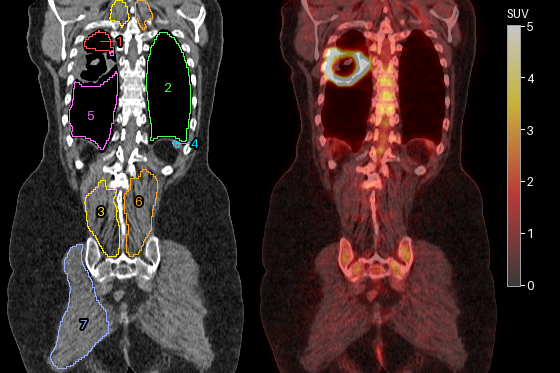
FDG PET/CT, coronal slice; left: CT; right: fused PET/CT.
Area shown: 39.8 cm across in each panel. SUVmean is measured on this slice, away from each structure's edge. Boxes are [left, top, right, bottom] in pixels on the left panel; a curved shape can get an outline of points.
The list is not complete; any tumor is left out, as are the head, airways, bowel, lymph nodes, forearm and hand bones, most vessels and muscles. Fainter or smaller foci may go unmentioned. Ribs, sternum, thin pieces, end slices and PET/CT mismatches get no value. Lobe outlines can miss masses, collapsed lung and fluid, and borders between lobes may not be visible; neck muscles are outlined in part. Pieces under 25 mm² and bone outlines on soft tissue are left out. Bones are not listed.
The plane lies in the back part of the trunk.
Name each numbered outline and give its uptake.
1: right upper lobe, SUVmean about 0.8
2: left lower lobe, SUVmean about 0.5
3: right deep back muscles, SUVmean about 0.7
4: spleen
5: right lower lobe, SUVmean about 0.5
6: left deep back muscles, SUVmean about 0.7
7: right gluteus maximus, SUVmean about 0.7
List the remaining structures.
Left gluteus maximus: [140, 240, 208, 363]; SUVmean about 0.6
An area of increased uptake lies in the right lung field, in or next to the right lower lobe, covering [70, 47, 117, 85]; peak over SUV 5, where the scale ends.